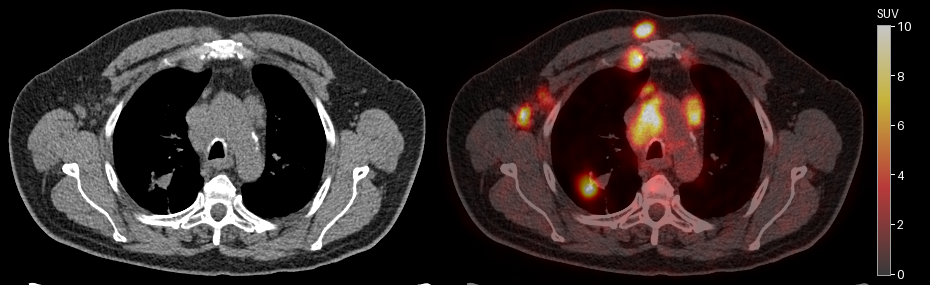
18F-FDG PET/CT, axial slice; CT on the left, PET fused with CT on the right.
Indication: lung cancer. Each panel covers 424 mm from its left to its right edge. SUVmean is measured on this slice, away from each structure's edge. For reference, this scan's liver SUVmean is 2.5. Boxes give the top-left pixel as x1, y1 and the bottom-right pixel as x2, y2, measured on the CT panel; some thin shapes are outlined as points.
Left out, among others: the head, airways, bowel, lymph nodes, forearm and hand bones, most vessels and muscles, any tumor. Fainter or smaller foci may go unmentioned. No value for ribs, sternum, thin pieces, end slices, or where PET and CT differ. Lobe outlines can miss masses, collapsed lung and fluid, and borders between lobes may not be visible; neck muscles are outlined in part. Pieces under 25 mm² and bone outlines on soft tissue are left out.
Thoracic level.
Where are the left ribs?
At x1=316 y1=100 x2=334 y2=146 and x1=306 y1=178 x2=329 y2=216 and outline 238,196 248,212 271,224 272,227 258,231 251,221 237,212 234,201.
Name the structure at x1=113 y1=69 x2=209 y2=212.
Right upper lobe, SUVmean 0.6, well below the liver.
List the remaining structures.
Left upper lobe: x1=243 y1=66 x2=325 y2=211; SUVmean 0.5, well below the liver
Right ribs: x1=106 y1=104 x2=120 y2=135 and x1=106 y1=164 x2=117 y2=192 and outline 200,193 203,196 202,206 175,228 139,219 141,215 152,217 183,211 195,202
Left scapula: outline 363,166 366,166 368,171 357,181 352,202 325,231 321,246 312,249 311,246 324,228 349,202 353,193 353,170
Right scapula: outline 70,163 78,166 83,192 107,213 125,240 116,240 113,237 114,228 111,222 82,195 77,180 63,170 63,166
Sternum: x1=209 y1=40 x2=236 y2=58
Left lower lobe: x1=243 y1=192 x2=291 y2=217
Vertebrae (parts of two levels): x1=206 y1=175 x2=234 y2=197 and outline 206,198 229,201 235,216 251,224 252,231 231,222 220,226 201,222 183,228 181,224 184,221 206,208 and x1=213 y1=227 x2=220 y2=245
Aorta: x1=213 y1=95 x2=263 y2=180; SUVmean 1.9, below the liver
Right deep back muscles: x1=173 y1=224 x2=211 y2=245; SUVmean 0.8
Left deep back muscles: x1=223 y1=226 x2=260 y2=246; SUVmean 0.7
Focal uptake in the chest, near the midline, at x1=195 y1=20 x2=217 y2=38: peak above SUV 10, the top of the scale. Increased uptake in the chest, near the midline, next to the aorta and the right upper lobe covers x1=191 y1=83 x2=225 y2=146 (peak above SUV 10, the top of the scale). Focal uptake in the right lung field, in or next to the right upper lobe, at x1=139 y1=173 x2=161 y2=199: peak above SUV 10, the top of the scale. A focus of increased uptake lies in the chest, right of the midline, at x1=77 y1=104 x2=93 y2=128; peak above SUV 10, the top of the scale. There is a focus of increased uptake in the chest, right of the midline, next to the right upper lobe (peak above SUV 10, the top of the scale), at x1=187 y1=48 x2=206 y2=70. A focus of increased uptake lies in the chest, left of the midline, next to the left upper lobe and the aorta, at x1=246 y1=96 x2=265 y2=127; peak above SUV 10, the top of the scale.